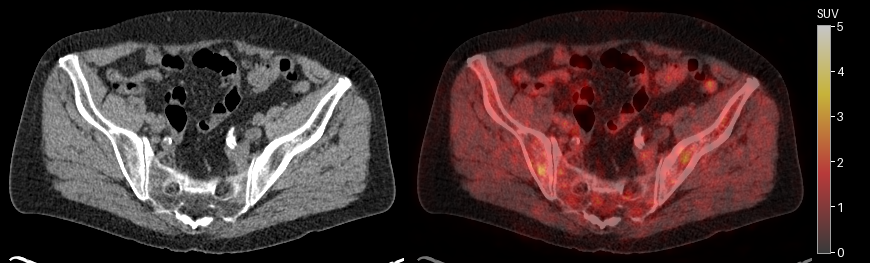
18F-FDG PET/CT, axial view; left: CT; right: fused PET/CT.
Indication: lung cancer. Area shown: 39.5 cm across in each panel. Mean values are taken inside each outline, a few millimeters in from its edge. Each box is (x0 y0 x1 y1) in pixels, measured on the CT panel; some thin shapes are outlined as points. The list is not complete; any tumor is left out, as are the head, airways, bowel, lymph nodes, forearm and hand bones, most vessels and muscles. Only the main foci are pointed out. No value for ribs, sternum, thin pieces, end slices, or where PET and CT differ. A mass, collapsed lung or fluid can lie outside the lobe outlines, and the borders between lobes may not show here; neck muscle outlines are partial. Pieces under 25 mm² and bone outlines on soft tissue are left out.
The slice passes through the pelvis.
Outlined structures:
Left iliac artery: (254 113 262 123)
Right iliac artery: (145 112 155 122)
Left iliac vein: (245 126 261 140)
Right iliac vein: (151 116 164 131)
Left deep back muscles: (213 223 226 231)
Right deep back muscles: (159 212 186 228)
Left gluteus maximus: (242 184 353 231); SUVmean 0.7
Right gluteus maximus: (50 161 152 225); SUVmean 0.7
Left gluteus medius: (283 104 367 185); SUVmean 0.9
Right gluteus medius: (42 90 118 174); SUVmean 0.9
Left gluteus minimus: outline 347,93 355,101 355,108 347,113 332,142 312,154 296,157 327,129 337,101; SUVmean 0.8
Right gluteus minimus: outline 62,73 69,81 73,102 85,119 104,135 109,145 100,145 66,114 59,92; SUVmean 1.0
Left iliopsoas: outline 330,81 332,89 303,122 279,137 273,137 267,131 263,116 268,110 290,106; SUVmean 0.8
Right iliopsoas: (86 75 144 129); SUVmean 1.0
Left ilium: outline 340,78 347,78 350,85 333,106 321,135 294,154 286,168 251,205 251,169 257,158 268,144 306,123 317,104; SUVmean 1.5
Right ilium: outline 66,55 78,58 79,69 96,108 141,140 144,161 144,192 141,197 123,174 110,138 86,119 77,106 73,80 59,62; SUVmean 1.6
Sacrum: (145 143 252 228); SUVmean 1.4